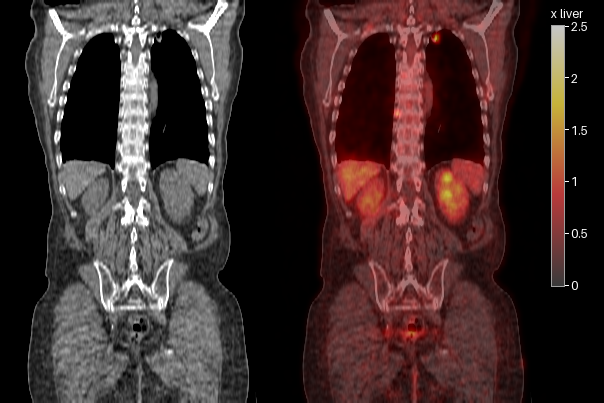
[18F]FDG PET/CT, coronal reformat; left: CT; right: fused PET/CT.
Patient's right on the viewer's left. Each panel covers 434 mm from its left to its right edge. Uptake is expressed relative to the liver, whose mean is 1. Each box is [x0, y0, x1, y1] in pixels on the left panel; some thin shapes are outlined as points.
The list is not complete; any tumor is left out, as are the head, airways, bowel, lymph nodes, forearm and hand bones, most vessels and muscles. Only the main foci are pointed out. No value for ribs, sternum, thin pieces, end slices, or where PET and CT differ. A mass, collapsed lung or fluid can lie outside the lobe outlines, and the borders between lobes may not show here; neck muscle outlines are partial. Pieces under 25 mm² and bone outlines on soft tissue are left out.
The plane lies in the back part of the trunk.
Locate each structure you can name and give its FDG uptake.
Left kidney [160, 169, 193, 221]: about 1.2 x liver. Right kidney, [82, 178, 108, 215], about 1.0 x liver. The liver is at [62, 162, 105, 199], here 1.1 times the whole liver's mean. Lower lobe of the left lung, [149, 72, 208, 168], about 0.2 x liver. Lower lobe of the right lung, [60, 72, 119, 168], about 0.3 x liver. Upper lobe of the left lung [151, 28, 199, 86]: about 0.2 x liver. The upper lobe of the right lung is at [73, 34, 120, 80], about 0.2 x liver. Spleen, [176, 159, 207, 196], about 0.8 x liver. Aorta: [149, 75, 159, 118]. Left paraspinal muscles, [138, 225, 169, 280] and [140, 0, 155, 24], about 0.4 x liver. Right paraspinal muscles, [95, 219, 129, 280] and [114, 3, 132, 24], about 0.4 x liver. The left gluteus maximus is at [149, 281, 219, 402], about 0.3 x liver. Right gluteus maximus [53, 284, 124, 402]: about 0.3 x liver. Left gluteus medius [171, 262, 188, 290]: about 0.3 x liver. Right gluteus medius [81, 262, 98, 293]: about 0.3 x liver. Left iliac bone [152, 259, 173, 308]: about 0.4 x liver. Left ischium: [168, 350, 170, 355]. Right iliac bone [94, 259, 115, 308]: about 0.4 x liver. Sacrum, [111, 275, 160, 311], about 0.5 x liver. Left scapula, outline 219,0 222,3 226,3 226,5 222,15 219,16 208,34 214,66 214,83 218,94 217,99 213,99 211,83 213,66 209,41 205,33 201,33 200,30 192,30 188,25 205,25 210,16 213,15, about 0.3 x liver. The right scapula is at outline 50,9 54,9 61,27 68,34 79,34 80,31 83,31 82,36 70,36 59,53 55,72 56,86 53,105 49,105 48,100 53,90 56,59 62,46 62,34 53,24. Vertebrae (parts of 17 levels), [135, 6, 138, 11] and [132, 16, 139, 24] and [116, 25, 134, 36] and [136, 25, 152, 36] and [125, 37, 131, 46] and [140, 37, 145, 46] and [127, 53, 132, 68] and [136, 53, 145, 68] and [124, 66, 143, 80] and [123, 81, 143, 96] and [122, 97, 145, 111] and [122, 112, 145, 127] and [122, 128, 143, 143] and [120, 144, 144, 158] and [119, 159, 145, 177] and [122, 178, 126, 190] and [139, 178, 145, 190] and [114, 197, 149, 224] and [121, 219, 124, 224] and [144, 219, 148, 224] and [130, 228, 136, 243] and [130, 247, 135, 258] and [130, 259, 137, 271], about 0.6 x liver. Right ribs at [86, 25, 115, 36] and [116, 37, 119, 40] and [75, 50, 81, 55] and [122, 62, 124, 71] and [68, 66, 74, 74] and [121, 78, 123, 86] and [63, 81, 69, 90] and [59, 97, 65, 105] and [119, 109, 122, 115] and [57, 112, 62, 121] and [119, 122, 121, 130] and [54, 131, 59, 143] and [117, 144, 119, 149] and [56, 156, 61, 165] and [59, 184, 64, 193] and [71, 212, 74, 218]. Left ribs: [155, 25, 165, 30] and [178, 31, 188, 40] and [149, 37, 152, 43] and [192, 50, 197, 58] and [146, 50, 149, 58] and [145, 66, 148, 71] and [197, 69, 203, 77] and [145, 81, 146, 86] and [201, 87, 207, 96] and [206, 100, 211, 108] and [207, 116, 211, 124] and [145, 125, 147, 130] and [209, 134, 214, 146] and [209, 156, 214, 168] and [209, 184, 212, 193].
Focal uptake in the chest, left of the midline, next to the upper lobe of the left lung, at [160, 34, 162, 40]: up to 1.7 x liver.